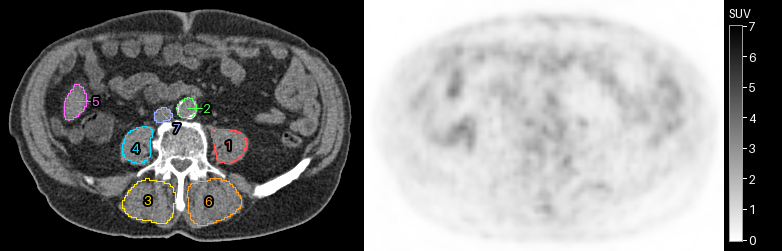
18F-FDG PET/CT, transverse slice; left: CT; right: PET, darker meaning more uptake.
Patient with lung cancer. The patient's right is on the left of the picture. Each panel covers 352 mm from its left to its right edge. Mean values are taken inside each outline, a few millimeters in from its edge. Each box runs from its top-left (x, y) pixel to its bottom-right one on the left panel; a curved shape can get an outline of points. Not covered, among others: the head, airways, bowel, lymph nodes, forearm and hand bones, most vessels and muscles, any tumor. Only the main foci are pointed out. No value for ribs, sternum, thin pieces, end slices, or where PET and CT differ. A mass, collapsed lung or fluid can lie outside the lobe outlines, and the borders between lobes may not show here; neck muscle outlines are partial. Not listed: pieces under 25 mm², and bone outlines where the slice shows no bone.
Lower abdomen, at the iliac crests.
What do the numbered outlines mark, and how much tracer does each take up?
1: left psoas, SUVmean 0.9
2: aorta, SUVmean 2.1
3: right deep back muscles, SUVmean 0.9
4: right psoas, SUVmean 0.9
5: liver
6: left deep back muscles, SUVmean 0.9
7: inferior vena cava
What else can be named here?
Left ilium: outline (305, 158) (309, 158) (309, 163) (297, 177) (266, 196) (253, 196) (254, 187) (284, 175); SUVmean 0.9
Right ilium: (84, 175) to (92, 183)
Vertebrae (parts of two levels): outline (176, 121) (200, 126) (206, 140) (206, 160) (223, 173) (221, 176) (218, 172) (207, 171) (206, 176) (199, 176) (195, 169) (188, 171) (183, 178) (183, 209) (177, 208) (179, 183) (170, 169) (156, 174) (153, 169) (147, 169) (137, 176) (139, 170) (159, 157) (157, 140) (162, 124) and (190, 172) to (196, 179) and (164, 173) to (169, 179); SUVmean 1.9